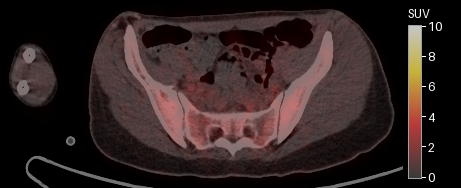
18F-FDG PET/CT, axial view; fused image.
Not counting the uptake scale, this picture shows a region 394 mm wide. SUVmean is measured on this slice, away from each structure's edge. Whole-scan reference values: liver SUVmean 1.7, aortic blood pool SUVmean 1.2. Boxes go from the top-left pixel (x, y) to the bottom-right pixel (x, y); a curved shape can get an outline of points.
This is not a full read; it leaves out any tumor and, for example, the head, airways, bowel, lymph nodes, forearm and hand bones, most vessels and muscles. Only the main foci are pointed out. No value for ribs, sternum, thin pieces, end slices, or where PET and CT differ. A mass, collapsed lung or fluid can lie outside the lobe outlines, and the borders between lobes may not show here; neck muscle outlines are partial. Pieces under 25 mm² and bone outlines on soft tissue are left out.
The slice passes through the pelvis.
| Structure | Location | Uptake |
|---|---|---|
| right iliac artery | (184, 59) to (191, 67) | - |
| left iliac vein | (274, 68) to (279, 75) | - |
| right iliac vein | (184, 68) to (196, 78) | - |
| left deep back muscles | (241, 150) to (259, 159) | - |
| right deep back muscles | (203, 147) to (228, 159) | - |
| left gluteus maximus | outline (354, 100) (360, 100) (362, 106) (347, 124) (312, 139) (293, 152) (275, 155) (304, 125) (328, 116) | SUVmean 0.5 |
| right gluteus maximus | outline (111, 103) (138, 122) (165, 134) (190, 156) (184, 158) (164, 152) (135, 135) (115, 118) (109, 106) | SUVmean 0.5 |
| left gluteus medius | outline (349, 28) (356, 31) (364, 43) (368, 60) (367, 81) (356, 95) (306, 116) (315, 97) (345, 67) (346, 31) | SUVmean 0.5 |
| right gluteus medius | outline (104, 39) (110, 42) (114, 69) (153, 108) (156, 122) (146, 121) (124, 109) (104, 89) (97, 69) (97, 51) | SUVmean 0.5 |
| left gluteus minimus | (318, 31) to (345, 87) | SUVmean 0.5 |
| right gluteus minimus | outline (117, 33) (122, 36) (122, 53) (126, 66) (140, 83) (143, 92) (132, 86) (115, 64) (112, 48) | SUVmean 0.5 |
| left iliopsoas | (275, 19) to (328, 79) | SUVmean 0.6 |
| right iliopsoas | (140, 43) to (185, 84) | SUVmean 0.6 |
| left ilium | outline (327, 32) (332, 38) (329, 69) (311, 90) (292, 131) (279, 141) (285, 92) (315, 63) | SUVmean 1.4 |
| right ilium | outline (127, 26) (131, 26) (134, 33) (143, 68) (159, 84) (171, 87) (177, 96) (185, 146) (176, 143) (164, 129) (146, 89) (127, 66) (124, 54) | SUVmean 1.4 |
| sacrum | (179, 95) to (281, 155) | SUVmean 1.5 |